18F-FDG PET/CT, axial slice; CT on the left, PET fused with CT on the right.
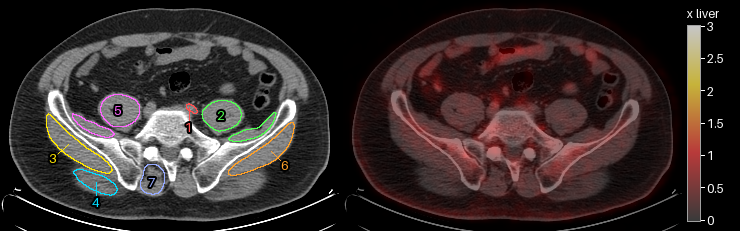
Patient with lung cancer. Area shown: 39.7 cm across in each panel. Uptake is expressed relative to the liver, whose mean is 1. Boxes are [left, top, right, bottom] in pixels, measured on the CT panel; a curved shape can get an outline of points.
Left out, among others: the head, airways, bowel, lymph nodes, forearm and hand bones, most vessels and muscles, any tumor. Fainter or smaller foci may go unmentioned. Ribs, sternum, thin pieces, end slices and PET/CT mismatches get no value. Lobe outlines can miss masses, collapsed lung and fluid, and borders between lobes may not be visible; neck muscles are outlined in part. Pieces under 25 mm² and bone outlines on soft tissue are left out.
The slice passes through the pelvis.
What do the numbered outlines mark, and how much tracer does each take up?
1: left iliac artery
2: left psoas and iliacus, mean uptake 0.2 times the liver's
3: right gluteus medius, mean uptake 0.2 times the liver's
4: right gluteus maximus, mean uptake 0.1 times the liver's
5: right psoas and iliacus, mean uptake 0.3 times the liver's
6: left gluteus medius, mean uptake 0.3 times the liver's
7: right deep back muscles, mean uptake 0.2 times the liver's
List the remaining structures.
Right iliac artery: [148, 101, 154, 106]
Left iliac vein: [175, 105, 188, 114]
Right iliac vein: [143, 105, 153, 115]
Left deep back muscles: [176, 166, 193, 194]; mean uptake 0.3 times the liver's
Left gluteus maximus: [216, 173, 263, 198]; mean uptake 0.2 times the liver's
Left ilium: outline 286,100 294,104 293,117 256,147 233,160 211,188 199,192 193,176 194,169 225,143 242,144 261,137 273,125; mean uptake 0.5 times the liver's
Right ilium: outline 52,91 59,92 68,116 80,130 96,138 117,141 121,152 140,171 134,189 125,187 118,180 112,164 53,114 48,101; mean uptake 0.4 times the liver's
Sacrum: [120, 139, 154, 157] and [200, 138, 218, 153] and [184, 152, 190, 156]; mean uptake 0.3 times the liver's
Vertebra: [137, 111, 206, 143] and [146, 154, 157, 160] and [162, 160, 175, 179]; mean uptake 0.4 times the liver's